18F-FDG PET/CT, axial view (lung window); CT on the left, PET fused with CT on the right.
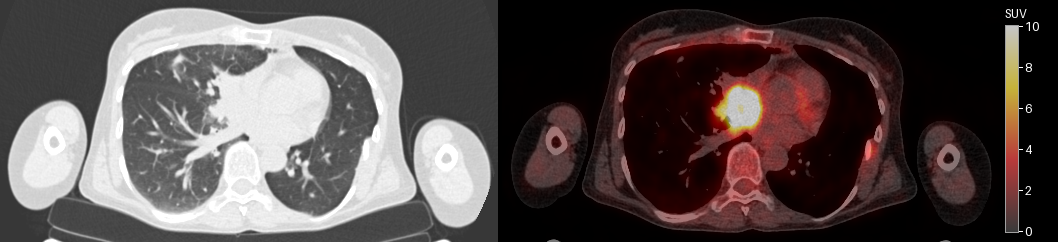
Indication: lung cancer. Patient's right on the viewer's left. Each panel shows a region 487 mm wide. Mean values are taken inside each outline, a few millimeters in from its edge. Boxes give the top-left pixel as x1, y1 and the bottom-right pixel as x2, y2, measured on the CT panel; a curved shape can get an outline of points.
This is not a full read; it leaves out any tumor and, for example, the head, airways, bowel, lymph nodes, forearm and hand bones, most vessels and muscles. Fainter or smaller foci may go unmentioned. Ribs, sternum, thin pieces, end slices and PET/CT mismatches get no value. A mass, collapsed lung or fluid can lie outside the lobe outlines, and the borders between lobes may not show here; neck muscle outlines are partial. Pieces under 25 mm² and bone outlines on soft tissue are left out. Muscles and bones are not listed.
The slice passes through the chest.
Structures:
- Lower lobe of the left lung: x1=265 y1=141 x2=360 y2=215; mean SUV 0.5
- Lower lobe of the right lung: x1=122 y1=85 x2=247 y2=212; mean SUV 0.7 away from the focus
- Middle lobe of the right lung: x1=124 y1=44 x2=261 y2=107; mean SUV 0.7
- Upper lobe of the left lung: x1=293 y1=45 x2=378 y2=154; mean SUV 0.4
- Upper lobe of the right lung: x1=233 y1=45 x2=270 y2=63
- Heart muscle: x1=299 y1=101 x2=310 y2=117; SUV up to 4.2 here
- Left atrium: x1=239 y1=111 x2=298 y2=141; mean SUV 2.8
- Right atrium: x1=237 y1=67 x2=264 y2=106; mean SUV 5.8
- Right ventricle: x1=291 y1=67 x2=323 y2=101; mean SUV 1.8
- Aorta: x1=262 y1=78 x2=292 y2=110 and x1=261 y1=145 x2=286 y2=170; mean SUV 1.7
There is a focus of increased uptake at the edge of the lower lobe of the right lung (peak above the display maximum of SUV 10), at x1=211 y1=92 x2=233 y2=137. A focus of increased uptake lies in the chest, left of the midline, next to a left rib and the upper lobe of the left lung, at x1=368 y1=145 x2=372 y2=155; SUV up to 4.6 here.